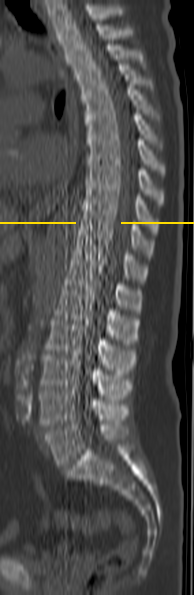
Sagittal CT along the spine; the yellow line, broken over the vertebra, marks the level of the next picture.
The slice is at T10.
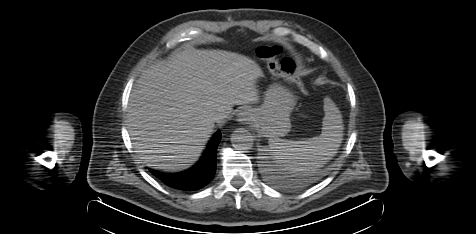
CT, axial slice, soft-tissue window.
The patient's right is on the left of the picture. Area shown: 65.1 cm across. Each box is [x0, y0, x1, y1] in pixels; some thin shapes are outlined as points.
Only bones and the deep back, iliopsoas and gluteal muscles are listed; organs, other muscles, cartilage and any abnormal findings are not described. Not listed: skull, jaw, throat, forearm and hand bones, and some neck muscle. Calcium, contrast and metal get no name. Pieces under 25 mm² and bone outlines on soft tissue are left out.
The part of T9 is at [235, 194, 239, 207]. T10 vertebra: [214, 150, 260, 197]. The left 7th rib is at [348, 84, 354, 104]. Left 8th rib at [346, 134, 355, 153]. Left 9th rib: [299, 178, 331, 198]. The left 10th rib is at [254, 179, 279, 196]. The right 7th rib is at [122, 80, 131, 106]. The right 8th rib is at [122, 128, 130, 151]. Right 9th rib at [141, 171, 167, 193]. Right 10th rib at [191, 188, 212, 197]. Left humerus at [423, 150, 443, 166]. Right humerus: [35, 152, 57, 167]. The left deep back muscles are at [242, 194, 280, 210]. The right deep back muscles are at [190, 195, 233, 209].